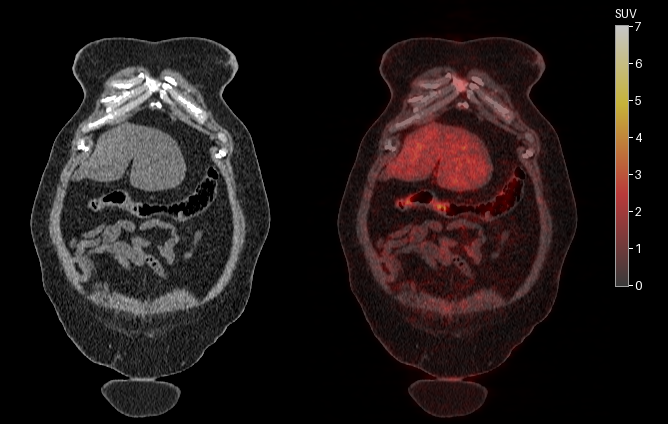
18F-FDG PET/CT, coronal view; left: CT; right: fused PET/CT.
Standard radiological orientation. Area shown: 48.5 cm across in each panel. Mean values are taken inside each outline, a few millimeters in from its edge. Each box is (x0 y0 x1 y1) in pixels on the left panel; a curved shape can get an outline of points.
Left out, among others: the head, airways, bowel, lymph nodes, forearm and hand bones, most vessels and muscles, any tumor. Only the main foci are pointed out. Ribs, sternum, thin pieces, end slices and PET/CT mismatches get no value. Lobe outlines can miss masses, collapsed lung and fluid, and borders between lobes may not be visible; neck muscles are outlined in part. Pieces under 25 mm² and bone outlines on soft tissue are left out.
The plane lies in the front part of the trunk.
The liver is at (72 124 184 190), SUVmean 2.0. Sternum at (145 77 158 91).